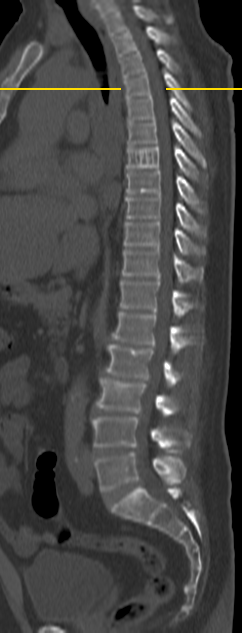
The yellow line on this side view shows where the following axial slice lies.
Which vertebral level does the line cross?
Level: T4.
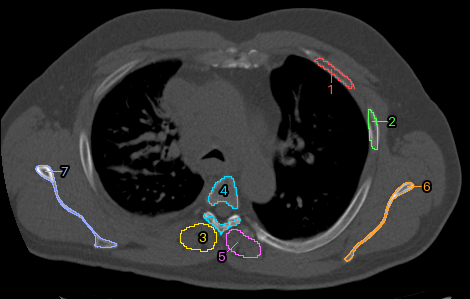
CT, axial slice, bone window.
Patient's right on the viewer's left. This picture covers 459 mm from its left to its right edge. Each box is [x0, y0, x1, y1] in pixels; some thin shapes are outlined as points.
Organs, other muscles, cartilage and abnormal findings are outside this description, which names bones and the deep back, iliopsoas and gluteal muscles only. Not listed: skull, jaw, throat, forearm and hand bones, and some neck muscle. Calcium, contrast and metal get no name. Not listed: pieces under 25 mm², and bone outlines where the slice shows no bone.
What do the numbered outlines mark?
1: left 3rd rib
2: left 4th rib
3: right deep back muscles
4: T4 vertebra
5: left deep back muscles
6: left scapula
7: right scapula
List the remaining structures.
Part of T5: [243, 230, 251, 237] and [229, 215, 239, 218]
Left 5th rib: outline 368,179 370,183 364,200 347,226 336,237 316,248 286,251 261,240 251,225 256,224 286,243 303,243 316,238 338,222
Right 3rd rib: outline 134,61 136,61 117,80 95,97 98,87 112,73
Right 4th rib: [80, 132, 94, 189]
Sternum: [217, 48, 255, 68]